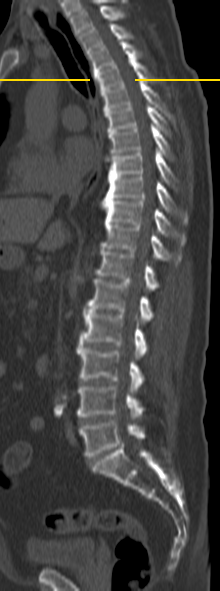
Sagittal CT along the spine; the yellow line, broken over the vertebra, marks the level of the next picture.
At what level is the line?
The slice is at T4.
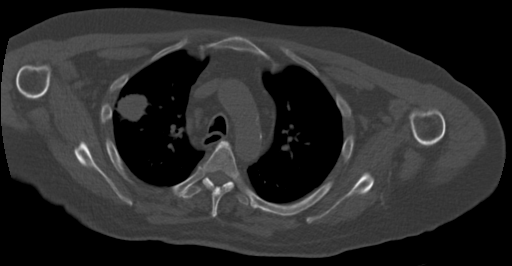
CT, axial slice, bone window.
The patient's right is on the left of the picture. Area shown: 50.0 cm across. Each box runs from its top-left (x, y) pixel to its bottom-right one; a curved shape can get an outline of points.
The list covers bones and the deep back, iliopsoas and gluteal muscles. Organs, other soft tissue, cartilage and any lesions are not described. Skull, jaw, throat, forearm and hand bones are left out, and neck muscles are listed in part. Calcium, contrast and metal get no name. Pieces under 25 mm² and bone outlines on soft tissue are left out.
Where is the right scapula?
Outline (81, 140) (86, 144) (96, 165) (118, 191) (131, 201) (130, 203) (120, 198) (97, 170) (84, 166) (78, 160) (75, 146).
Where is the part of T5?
At (183, 186) to (200, 198) and (237, 194) to (248, 204) and (203, 177) to (213, 185) and (223, 182) to (233, 185).
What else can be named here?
Right rib 2: (151, 42) to (183, 61)
Left scapula: outline (365, 172) (369, 172) (373, 177) (373, 183) (365, 193) (350, 195) (320, 218) (307, 220) (308, 217) (320, 215) (330, 208)
Right humerus: (16, 64) to (50, 98)
Left humerus: (409, 108) to (445, 145)
Left rib 2: (283, 49) to (319, 76)
Right rib 3: (111, 74) to (126, 91)
Right rib 4: (101, 105) to (111, 122)
Left rib 4: (341, 136) to (353, 161)
Left paraspinal muscles: (220, 196) to (251, 219)
Sternum: (212, 36) to (264, 55)
Right paraspinal muscles: (178, 191) to (210, 215)
Left rib 3: (337, 96) to (350, 116)
Right rib 5: outline (199, 167) (202, 167) (202, 176) (185, 189) (181, 195) (175, 195) (172, 192) (172, 186) (188, 179) and (106, 140) to (131, 182)
T4: (203, 142) to (237, 176) and (212, 185) to (233, 216)
Left rib 5: outline (238, 176) (260, 199) (283, 206) (302, 202) (321, 186) (331, 184) (313, 204) (291, 215) (280, 215) (252, 206) (236, 181)